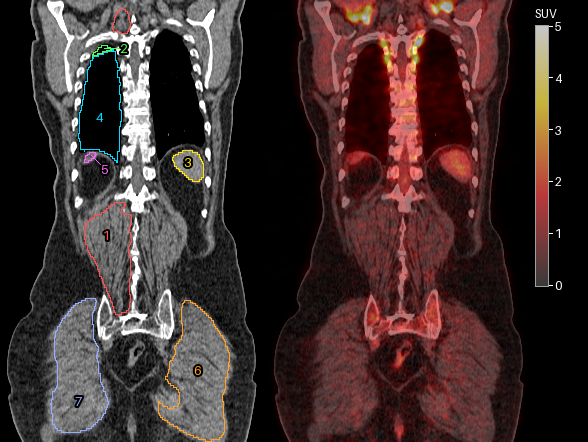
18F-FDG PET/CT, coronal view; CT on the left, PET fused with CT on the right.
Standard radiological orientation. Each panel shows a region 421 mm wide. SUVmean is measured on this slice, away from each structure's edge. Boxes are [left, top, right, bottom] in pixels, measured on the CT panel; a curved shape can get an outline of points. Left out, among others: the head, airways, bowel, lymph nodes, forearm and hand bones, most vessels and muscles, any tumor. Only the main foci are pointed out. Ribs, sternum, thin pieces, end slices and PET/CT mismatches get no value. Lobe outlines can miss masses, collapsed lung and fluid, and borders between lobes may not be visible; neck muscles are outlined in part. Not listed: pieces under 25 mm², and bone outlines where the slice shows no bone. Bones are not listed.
The plane lies in the back part of the trunk.
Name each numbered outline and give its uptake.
1: right deep back muscles, SUVmean about 0.7
2: right upper lobe
3: spleen, SUVmean about 1.9
4: right lower lobe, SUVmean about 0.6
5: liver
6: left gluteus maximus, SUVmean about 0.7
7: right gluteus maximus, SUVmean about 0.7
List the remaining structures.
Left lower lobe: [150, 32, 203, 158]; SUVmean about 0.6
Left deep back muscles: [139, 202, 181, 312] and [137, 2, 154, 31]; SUVmean about 0.7
Focal uptake in the lower neck, left of the midline, at [163, 0, 186, 14]: peak over SUV 5, where the scale ends. A focus of increased uptake lies in the lower neck or upper chest, right of the midline, at [79, 4, 104, 23]; peak over SUV 5, where the scale ends. There is a focus of increased uptake in the chest, left of the midline, next to the left lower lobe and the spine (peak over SUV 5, where the scale ends), at [142, 36, 156, 65]. There is a focus of increased uptake in the chest, right of the midline, next to the right lower lobe and the spine (peak SUV 4.3 in this picture), at [112, 39, 123, 65]. Focal uptake in the chest, near the midline, next to the spine and a left rib, at [143, 69, 146, 72]: peak SUV 3.0 in this picture. At the edge of a vertebra, degenerative change or muscle can take up FDG; infection, inflammation or a tumor can look the same.